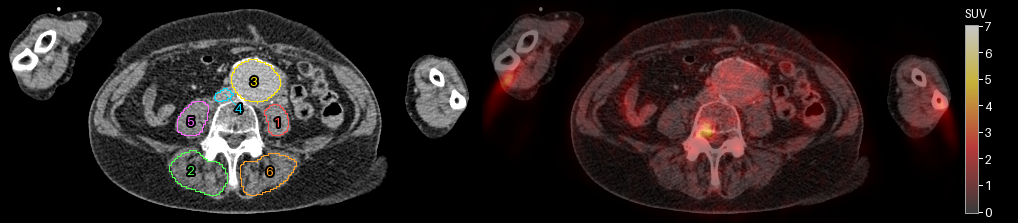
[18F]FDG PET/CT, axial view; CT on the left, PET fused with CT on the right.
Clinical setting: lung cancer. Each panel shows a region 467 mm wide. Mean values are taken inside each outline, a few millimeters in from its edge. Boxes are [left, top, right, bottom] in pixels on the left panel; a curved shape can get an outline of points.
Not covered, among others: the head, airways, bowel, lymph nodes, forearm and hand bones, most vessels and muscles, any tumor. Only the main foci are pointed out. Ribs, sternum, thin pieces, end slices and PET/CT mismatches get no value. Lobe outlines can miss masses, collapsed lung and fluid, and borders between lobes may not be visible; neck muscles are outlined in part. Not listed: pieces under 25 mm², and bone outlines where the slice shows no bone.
Abdomen.
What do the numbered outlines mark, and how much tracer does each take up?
1: left psoas, SUVmean about 0.8
2: right deep back muscles, SUVmean about 0.6
3: aorta, SUVmean about 1.5
4: inferior vena cava
5: right psoas, SUVmean about 0.6
6: left deep back muscles, SUVmean about 0.5
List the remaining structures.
Vertebra: [201, 99, 263, 188]; SUVmean about 1.4 away from the focus
A focus of increased uptake lies at the edge of the spine, at [220, 130, 228, 134]; peak SUV 4.5 in this picture. At the edge of a vertebra, degenerative change or muscle can take up FDG; infection, inflammation or a tumor can look the same.